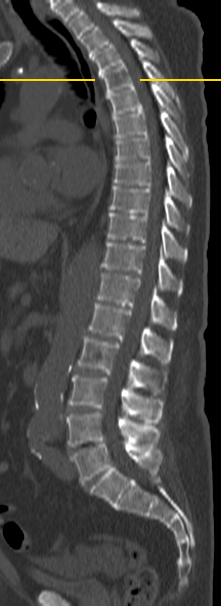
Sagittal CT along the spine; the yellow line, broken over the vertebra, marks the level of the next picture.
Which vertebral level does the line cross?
The line crosses the T4 vertebral body.
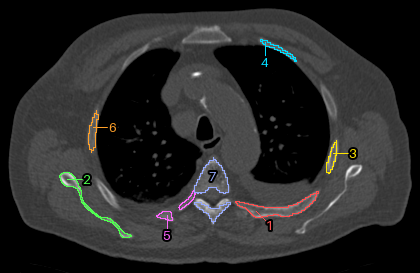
Transverse CT slice, bone window.
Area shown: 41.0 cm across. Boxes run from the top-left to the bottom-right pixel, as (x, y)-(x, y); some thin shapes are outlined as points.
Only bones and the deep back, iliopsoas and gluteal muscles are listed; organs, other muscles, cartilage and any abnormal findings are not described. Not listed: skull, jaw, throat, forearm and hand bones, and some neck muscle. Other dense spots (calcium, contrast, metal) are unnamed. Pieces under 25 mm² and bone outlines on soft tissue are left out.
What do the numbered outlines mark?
1: left 5th rib
2: right scapula
3: left 4th rib
4: left 2nd rib
5: right 5th rib
6: right 3rd rib
7: T4 vertebra
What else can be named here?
Part of T5: (217, 199)-(228, 206) and (196, 199)-(208, 204) and (237, 211)-(245, 215)
Left 3rd rib: (322, 85)-(336, 119)
Right 2nd rib: (122, 45)-(147, 70)
Right 4th rib: (97, 179)-(119, 209)
Sternum: (184, 25)-(229, 43)
Left scapula: outline (353, 164) (359, 164) (361, 170) (347, 181) (345, 191) (328, 209) (311, 220) (302, 233) (298, 232) (297, 230) (308, 219) (319, 214) (343, 190) (345, 172)
Left deep back muscles: (219, 211)-(252, 233)
Right deep back muscles: (174, 213)-(208, 235)